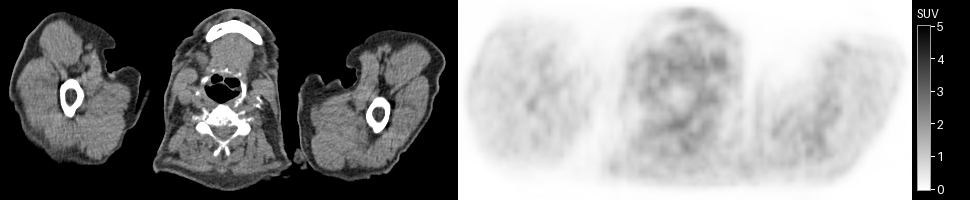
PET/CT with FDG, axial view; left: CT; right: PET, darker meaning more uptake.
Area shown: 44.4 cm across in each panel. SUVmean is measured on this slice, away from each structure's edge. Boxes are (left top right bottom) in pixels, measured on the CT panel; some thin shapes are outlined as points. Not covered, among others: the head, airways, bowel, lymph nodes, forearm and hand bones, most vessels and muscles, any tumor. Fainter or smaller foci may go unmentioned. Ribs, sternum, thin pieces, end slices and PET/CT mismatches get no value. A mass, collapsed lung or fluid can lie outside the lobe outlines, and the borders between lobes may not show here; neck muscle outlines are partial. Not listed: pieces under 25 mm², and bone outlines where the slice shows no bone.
Level of the middle cervical spine.
Structures:
- Left deep back muscles (part): (232 148 243 161)
- Right deep back muscles (part): (195 150 206 160)
- Left humerus: (366 98 389 133); SUVmean 1.2
- Right humerus: (61 80 82 117); SUVmean 1.1
- Cervical vertebrae (parts of three levels): (218 105 228 109) and (193 108 251 137) and (196 122 208 132) and (202 124 211 134) and (215 147 220 155) and (225 147 229 154); SUVmean 2.0